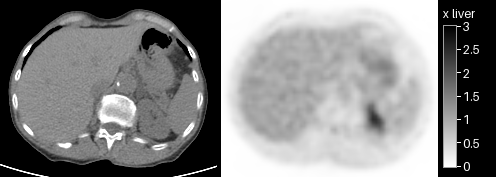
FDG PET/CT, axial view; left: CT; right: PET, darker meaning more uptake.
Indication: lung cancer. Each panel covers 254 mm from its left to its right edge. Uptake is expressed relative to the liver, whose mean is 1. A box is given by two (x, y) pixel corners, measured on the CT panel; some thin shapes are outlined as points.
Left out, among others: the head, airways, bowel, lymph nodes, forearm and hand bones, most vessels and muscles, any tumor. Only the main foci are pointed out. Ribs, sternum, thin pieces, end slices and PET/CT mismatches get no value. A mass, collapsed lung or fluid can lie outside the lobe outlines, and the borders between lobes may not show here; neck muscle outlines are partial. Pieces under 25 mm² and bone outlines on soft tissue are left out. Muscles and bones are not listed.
The slice passes through the abdomen.
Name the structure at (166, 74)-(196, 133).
Spleen, about 0.8 x liver.
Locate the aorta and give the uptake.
At (117, 74)-(135, 92); about 0.8 x liver.
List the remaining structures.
Stomach with its contents: (139, 28)-(170, 54); about 0.6 x liver
Liver: (19, 23)-(148, 141); mean uptake on this slice 1.0 times the whole liver's mean
IVC: (93, 80)-(110, 92)
Lower lobe of the right lung: (34, 30)-(51, 45)
Left kidney: (140, 99)-(168, 137); about 1.8 x liver
Increased uptake in or close to the left kidney lies at (149, 111)-(159, 125); up to 2.5 x liver.